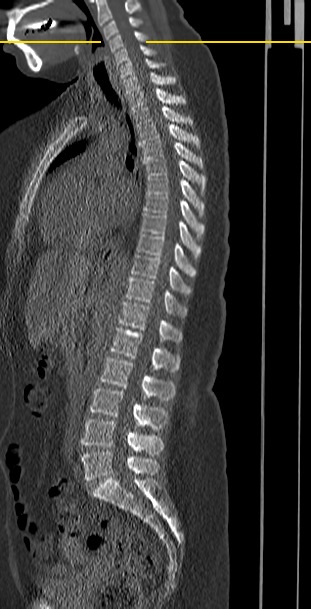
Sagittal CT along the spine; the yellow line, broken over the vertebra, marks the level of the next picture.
The line crosses the C4 vertebral body.
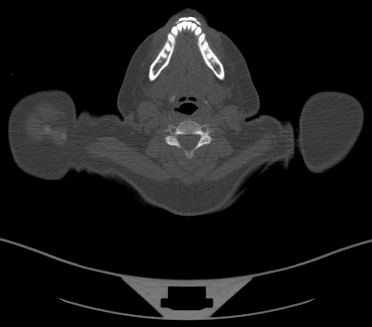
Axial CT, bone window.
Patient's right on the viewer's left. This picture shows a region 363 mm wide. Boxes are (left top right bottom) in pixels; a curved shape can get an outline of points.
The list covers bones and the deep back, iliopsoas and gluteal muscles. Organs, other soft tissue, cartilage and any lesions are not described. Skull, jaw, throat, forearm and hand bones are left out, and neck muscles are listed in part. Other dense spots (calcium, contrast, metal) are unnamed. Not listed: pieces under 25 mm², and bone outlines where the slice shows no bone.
C4 vertebra at outline 185,121 207,124 207,128 211,130 208,133 210,141 195,148 190,158 186,157 185,152 195,148 200,135 174,134 174,128 165,131 169,125 176,127 and (166 136 179 146).